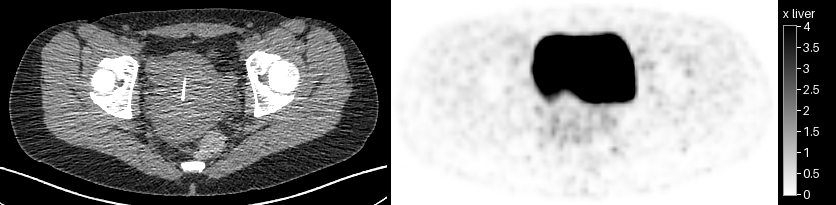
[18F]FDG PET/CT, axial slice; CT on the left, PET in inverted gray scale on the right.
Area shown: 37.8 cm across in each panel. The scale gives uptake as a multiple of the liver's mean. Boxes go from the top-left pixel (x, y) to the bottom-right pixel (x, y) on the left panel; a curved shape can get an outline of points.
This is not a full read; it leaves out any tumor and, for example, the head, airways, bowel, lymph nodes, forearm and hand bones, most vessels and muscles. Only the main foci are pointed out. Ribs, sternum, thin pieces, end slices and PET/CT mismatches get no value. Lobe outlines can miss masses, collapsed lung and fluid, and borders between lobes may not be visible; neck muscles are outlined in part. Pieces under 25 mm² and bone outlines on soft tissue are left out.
Pelvic level.
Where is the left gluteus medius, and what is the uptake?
At (304, 47) to (344, 112); about 0.3 x liver.
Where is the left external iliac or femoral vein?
At (242, 38) to (253, 54).
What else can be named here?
Right external iliac or femoral artery: (121, 37) to (127, 42)
Right gluteus medius: (42, 47) to (86, 120); about 0.3 x liver
Right gluteus maximus: outline (47, 103) (68, 118) (92, 121) (133, 138) (166, 161) (172, 167) (172, 176) (154, 176) (103, 151) (62, 139) (51, 131) (45, 120); about 0.2 x liver
Right external iliac or femoral vein: (128, 40) to (140, 52)
Bladder: (193, 89) to (217, 101)
Right iliopsoas muscle: (88, 30) to (127, 54); about 0.4 x liver
Right femur: (89, 69) to (114, 92)
Left gluteus maximus: outline (342, 95) (340, 116) (324, 133) (273, 151) (232, 173) (214, 171) (214, 167) (234, 147) (248, 138) (276, 124) (310, 117); about 0.2 x liver
Left gluteus minimus: (298, 46) to (320, 102); about 0.3 x liver
Left femur: (268, 58) to (300, 92); about 0.2 x liver
Right gluteus minimus: outline (71, 64) (75, 67) (76, 74) (90, 100) (98, 107) (98, 111) (82, 102) (71, 86) (68, 77)
Right iliac bone and acetabulum: (91, 55) to (138, 119); about 0.3 x liver
Left external iliac or femoral artery: (253, 33) to (260, 40)
Coccyx or lowest sacrum: (181, 161) to (204, 171)
Left iliopsoas muscle: (257, 27) to (293, 52); about 0.3 x liver
Left iliac bone and acetabulum: (245, 50) to (297, 117); about 0.5 x liver
Increased uptake in or close to the bladder lies at (140, 32) to (245, 104); peak above the display maximum of 4 x liver. The bladder's area of uptake on PET is larger than its outline on the CT.